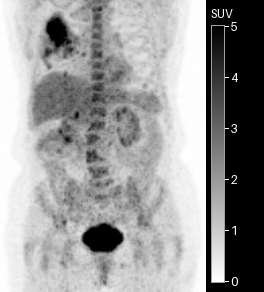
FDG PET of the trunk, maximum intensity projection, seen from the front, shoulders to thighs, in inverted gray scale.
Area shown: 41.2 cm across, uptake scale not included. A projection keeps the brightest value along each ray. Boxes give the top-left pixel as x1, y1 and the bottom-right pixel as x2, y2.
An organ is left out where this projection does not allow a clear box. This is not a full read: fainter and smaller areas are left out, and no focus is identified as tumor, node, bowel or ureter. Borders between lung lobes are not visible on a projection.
[{"structure": "liver", "location": "x1=32 y1=71 x2=127 y2=135", "uptake": "around SUV 2.8 as projected"}, {"structure": "spleen", "location": "x1=118 y1=89 x2=161 y2=120", "uptake": "around SUV 2.0 as projected"}, {"structure": "left kidney", "location": "x1=110 y1=102 x2=142 y2=156", "uptake": "SUV up to 4.0 here"}, {"structure": "right kidney", "location": "x1=53 y1=104 x2=89 y2=156", "uptake": "peak above the display maximum of SUV 5"}, {"structure": "bladder", "location": "x1=80 y1=222 x2=124 y2=253", "uptake": "peak above the display maximum of SUV 5"}]
An area of increased uptake lies in the chest, right of the midline, covering x1=43 y1=15 x2=72 y2=57; peak above the display maximum of SUV 5.